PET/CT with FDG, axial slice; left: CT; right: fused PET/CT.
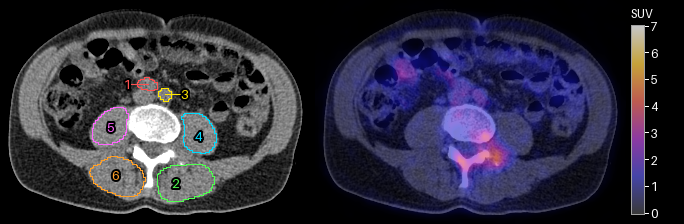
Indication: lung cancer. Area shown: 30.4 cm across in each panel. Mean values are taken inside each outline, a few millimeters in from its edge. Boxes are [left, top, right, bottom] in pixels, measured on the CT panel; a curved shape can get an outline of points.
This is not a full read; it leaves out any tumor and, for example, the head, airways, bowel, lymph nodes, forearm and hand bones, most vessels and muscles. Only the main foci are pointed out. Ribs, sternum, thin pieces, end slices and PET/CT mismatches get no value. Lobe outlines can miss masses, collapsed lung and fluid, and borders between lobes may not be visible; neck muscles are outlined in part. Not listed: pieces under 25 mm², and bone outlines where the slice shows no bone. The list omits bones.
Abdomen.
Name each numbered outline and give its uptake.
1: right iliac artery
2: left deep back muscles, SUVmean 0.8
3: left iliac artery
4: left psoas, SUVmean 0.7
5: right psoas, SUVmean 0.7
6: right deep back muscles, SUVmean 0.6